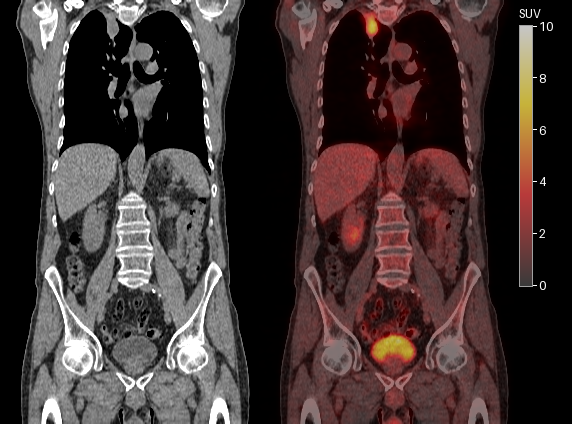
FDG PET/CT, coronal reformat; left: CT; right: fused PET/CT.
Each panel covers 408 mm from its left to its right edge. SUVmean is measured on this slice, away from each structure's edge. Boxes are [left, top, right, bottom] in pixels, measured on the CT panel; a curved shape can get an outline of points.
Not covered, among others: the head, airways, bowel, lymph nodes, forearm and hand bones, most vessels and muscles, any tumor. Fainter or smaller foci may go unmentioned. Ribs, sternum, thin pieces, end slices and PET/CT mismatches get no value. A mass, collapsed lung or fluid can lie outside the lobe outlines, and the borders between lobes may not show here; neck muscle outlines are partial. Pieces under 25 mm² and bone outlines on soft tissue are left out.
The plane lies in the middle of the trunk.
Anatomy and uptake:
Right adrenal gland: [110, 174, 114, 183]
Urinary bladder: [112, 336, 156, 361]; peak SUV 8.2 in this picture
Left kidney: [164, 203, 178, 217]
Right kidney: [82, 204, 103, 250]; SUVmean 2.7
Liver: [55, 143, 116, 220]; SUVmean 2.1
Left lower lobe: [143, 98, 209, 172]; SUVmean 0.3
Right lower lobe: [60, 101, 137, 158]; SUVmean 0.4
Right middle lobe: [65, 84, 109, 121]; SUVmean 0.3
Left upper lobe: [135, 11, 202, 104]; SUVmean 0.3
Right upper lobe: [63, 11, 131, 89]; SUVmean 0.3
Spleen: [159, 148, 208, 196]; SUVmean 1.9
Stomach: [156, 156, 162, 164]
Left atrium: [131, 92, 148, 115]; SUVmean 1.5
Aorta: [127, 143, 144, 183] and [135, 45, 152, 59]; SUVmean 1.7
Left iliac artery: outline 152,283 155,283 158,287 167,310 163,307 162,298 156,292 153,292 151,286
Right iliac artery: [99, 293, 111, 309]
Left iliac vein: [140, 283, 151, 292] and [163, 310, 170, 324]
Right iliac vein: [110, 278, 117, 292] and [96, 308, 104, 322]
Pulmonary artery: [147, 66, 156, 74] and [112, 86, 115, 89]
Left gluteus medius: [214, 280, 231, 344]; SUVmean 0.8
Right gluteus medius: [34, 283, 50, 350]; SUVmean 0.9
Left gluteus minimus: [206, 296, 221, 348]; SUVmean 0.9
Right gluteus minimus: [48, 295, 62, 350]; SUVmean 1.0
Left iliopsoas: outline 154,227 156,239 180,281 184,302 189,299 197,283 201,280 203,281 203,295 200,301 180,325 175,324 157,282 155,269 156,250 151,239 151,231 and [199, 377, 210, 391]; SUVmean 1.0
Left psoas: [149, 210, 153, 220]
Right iliopsoas: outline 112,231 114,235 114,264 111,279 104,299 95,313 93,322 90,327 87,327 67,305 65,295 67,291 70,291 81,306 85,305 89,281 108,247 and [60, 377, 69, 391]; SUVmean 0.9
Left ilium and acetabulum: outline 212,261 219,268 220,275 210,291 203,311 203,342 198,346 187,346 177,355 176,352 172,356 173,367 169,369 165,363 167,347 173,334 189,320 198,307 204,295 204,278 206,277 207,268; SUVmean 1.0
Left pubic bone: [136, 371, 152, 389]; SUVmean 1.6
Right ilium and acetabulum: outline 51,265 57,270 61,283 62,297 67,307 74,313 81,324 86,326 97,338 103,360 98,370 94,367 96,361 94,355 92,359 83,350 72,350 67,348 65,344 63,313 51,285 45,277 45,272; SUVmean 0.9
Right pubic bone: [116, 373, 133, 391]; SUVmean 1.6
Left clavicle: [171, 0, 180, 3]
Right clavicle: [67, 0, 82, 8]; SUVmean 0.6
Left femur: [177, 345, 207, 372] and [209, 396, 228, 423]; SUVmean 0.5
Right femur: [62, 345, 92, 374] and [41, 396, 61, 423]; SUVmean 0.5
Left humerus: [195, 0, 227, 16]; SUVmean 0.3
Right humerus: [33, 0, 51, 20]; SUVmean 0.2
Left scapula: [203, 15, 212, 20]
Right scapula: [39, 8, 57, 48] and [63, 0, 71, 10]; SUVmean 1.0
Vertebrae (parts of 7 levels): [113, 0, 122, 1] and [137, 0, 142, 3] and [114, 2, 119, 3] and [119, 6, 137, 23] and [122, 191, 141, 200] and [116, 204, 148, 226] and [115, 229, 151, 250] and [117, 253, 152, 273] and [119, 278, 147, 288]; SUVmean 2.0
Right ribs: [109, 4, 116, 10] and [70, 23, 78, 33] and [63, 41, 67, 53] and [60, 64, 64, 74] and [58, 79, 62, 89] and [59, 98, 62, 106] and [60, 116, 64, 127] and [57, 135, 62, 147] and [51, 159, 57, 170] and [49, 182, 52, 192] and [52, 216, 55, 224]
Left ribs: [138, 6, 144, 14] and [181, 21, 191, 31] and [192, 41, 198, 52] and [199, 62, 203, 72] and [202, 79, 205, 89] and [204, 98, 207, 108] and [204, 114, 208, 128] and [206, 135, 210, 149] and [208, 158, 213, 168] and [212, 184, 216, 196] and [209, 218, 211, 224]
Increased uptake in or close to the right kidney lies at [92, 231, 98, 239]; peak SUV 4.6 in this picture.
A focus of increased uptake lies in the chest, right of the midline, next to the right upper lobe and the spine, at [104, 13, 119, 35]; peak SUV 7.6 in this picture.